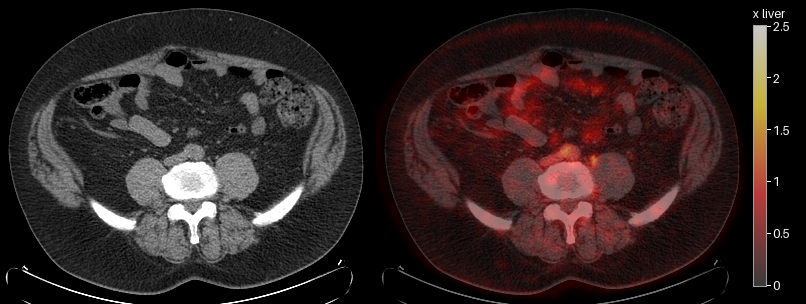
18F-FDG PET/CT, axial view; CT on the left, PET fused with CT on the right.
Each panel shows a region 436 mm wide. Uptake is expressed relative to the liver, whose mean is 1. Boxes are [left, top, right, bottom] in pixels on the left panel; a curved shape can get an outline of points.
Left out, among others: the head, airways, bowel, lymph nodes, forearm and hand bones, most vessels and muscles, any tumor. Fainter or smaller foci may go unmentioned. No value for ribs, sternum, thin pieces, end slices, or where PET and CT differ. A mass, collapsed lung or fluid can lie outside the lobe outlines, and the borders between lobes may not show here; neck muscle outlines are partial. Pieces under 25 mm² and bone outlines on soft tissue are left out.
Level of the iliac crests.
Outlined structures:
Aorta: [192, 146, 199, 155]
Left common iliac artery: [196, 148, 202, 157]
Right common iliac artery: [186, 148, 190, 153]
Left deep back muscles: [201, 215, 254, 258]; mean uptake 0.4 times the liver's
Right deep back muscles: [138, 219, 187, 258]; mean uptake 0.3 times the liver's
Left psoas: [217, 154, 255, 197]; mean uptake 0.3 times the liver's
Right psoas: [128, 159, 163, 204]; mean uptake 0.3 times the liver's
Left ilium: outline 298,189 299,196 282,217 266,224 254,221 260,214 268,212
Right ilium: [93, 204, 133, 229]
Vertebrae (parts of two levels): [165, 163, 216, 199] and [203, 202, 215, 216] and [168, 205, 181, 219] and outline 203,207 208,210 209,215 203,216 196,224 195,232 198,241 192,243 188,222 175,216 179,209 192,216